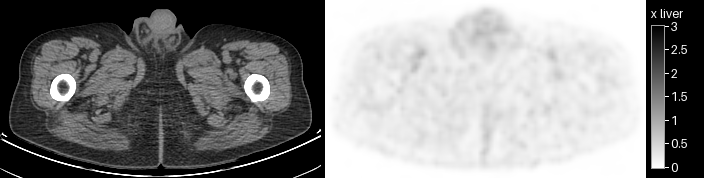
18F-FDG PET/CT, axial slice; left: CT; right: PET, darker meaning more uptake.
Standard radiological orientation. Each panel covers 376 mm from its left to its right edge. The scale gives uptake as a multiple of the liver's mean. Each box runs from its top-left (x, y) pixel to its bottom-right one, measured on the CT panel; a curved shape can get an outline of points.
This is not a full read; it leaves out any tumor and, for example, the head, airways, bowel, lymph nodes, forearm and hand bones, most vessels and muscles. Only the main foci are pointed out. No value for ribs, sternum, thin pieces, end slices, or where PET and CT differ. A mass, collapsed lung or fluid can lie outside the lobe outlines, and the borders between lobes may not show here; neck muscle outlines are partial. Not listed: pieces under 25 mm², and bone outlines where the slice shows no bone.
Upper thighs.
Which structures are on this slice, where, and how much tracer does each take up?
The left gluteus maximus is at (201, 113) to (265, 147), mean uptake 0.2 times the liver's. The right gluteus maximus is at (52, 114) to (124, 148), mean uptake 0.3 times the liver's. The left femur is at (244, 74) to (269, 101), mean uptake 0.2 times the liver's. The right femur is at (50, 73) to (75, 101), mean uptake 0.2 times the liver's.